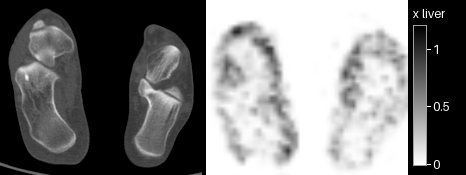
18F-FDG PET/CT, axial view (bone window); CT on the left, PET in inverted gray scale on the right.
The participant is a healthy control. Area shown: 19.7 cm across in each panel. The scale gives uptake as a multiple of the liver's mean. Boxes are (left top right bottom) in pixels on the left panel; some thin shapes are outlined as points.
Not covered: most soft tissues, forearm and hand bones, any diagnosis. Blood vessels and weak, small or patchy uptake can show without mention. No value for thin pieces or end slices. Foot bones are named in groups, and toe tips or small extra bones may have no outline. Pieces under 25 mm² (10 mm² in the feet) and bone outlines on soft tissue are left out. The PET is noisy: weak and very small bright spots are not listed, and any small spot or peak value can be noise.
Ankle or foot level.
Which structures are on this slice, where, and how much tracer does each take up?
Outlined structures:
- Left tarsal bones: (134 43 182 157); about 0.2 x liver
- Right tarsal bones: (15 19 75 152); about 0.2 x liver